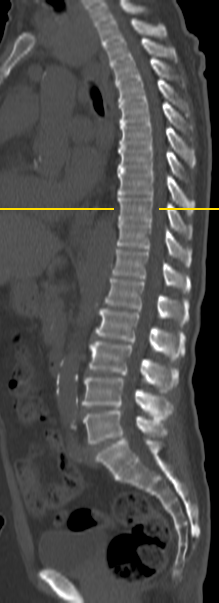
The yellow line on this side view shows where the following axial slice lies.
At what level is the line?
The line runs through the body of T10.
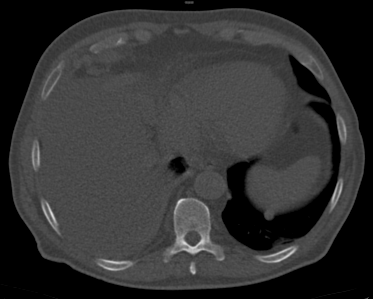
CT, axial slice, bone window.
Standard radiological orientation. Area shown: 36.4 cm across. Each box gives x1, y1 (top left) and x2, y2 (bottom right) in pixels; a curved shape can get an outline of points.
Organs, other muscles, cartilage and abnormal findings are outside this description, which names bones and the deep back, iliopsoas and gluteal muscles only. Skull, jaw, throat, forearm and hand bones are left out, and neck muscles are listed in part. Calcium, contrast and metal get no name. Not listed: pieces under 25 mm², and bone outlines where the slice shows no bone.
| Structure | Location |
|---|---|
| part of T9 | x1=190 y1=261 x2=195 y2=274 |
| T10 vertebra | x1=162 y1=198 x2=224 y2=262 |
| left 7th rib | x1=301 y1=57 x2=323 y2=79 |
| left 8th rib | x1=338 y1=115 x2=346 y2=143 |
| left 9th rib | x1=328 y1=178 x2=341 y2=213 |
| left 10th rib | x1=254 y1=246 x2=297 y2=262 |
| right 7th rib | x1=42 y1=64 x2=61 y2=99 |
| right 8th rib | x1=33 y1=141 x2=40 y2=171 |
| right 9th rib | x1=42 y1=200 x2=61 y2=236 |
| right 10th rib | x1=97 y1=260 x2=135 y2=270 |
| left deep back muscles | x1=198 y1=255 x2=252 y2=274 |
| right deep back muscles | x1=136 y1=255 x2=187 y2=276 |